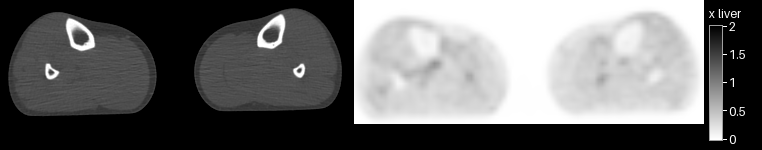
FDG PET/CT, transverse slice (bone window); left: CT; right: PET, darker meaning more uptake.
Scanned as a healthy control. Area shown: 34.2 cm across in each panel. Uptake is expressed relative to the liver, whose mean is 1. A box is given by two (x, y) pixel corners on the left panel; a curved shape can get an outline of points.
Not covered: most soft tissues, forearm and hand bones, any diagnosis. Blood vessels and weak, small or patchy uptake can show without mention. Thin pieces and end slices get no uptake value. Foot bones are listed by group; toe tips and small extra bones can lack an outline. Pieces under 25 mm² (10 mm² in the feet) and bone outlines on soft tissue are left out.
Lower legs.
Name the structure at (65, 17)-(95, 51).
Right tibia, mean uptake 0.2 times the liver's.
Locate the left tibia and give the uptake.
At (256, 14)-(286, 49); mean uptake 0.1 times the liver's.
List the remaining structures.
Left fibula: (292, 63)-(305, 78)
Right fibula: (44, 63)-(59, 79)